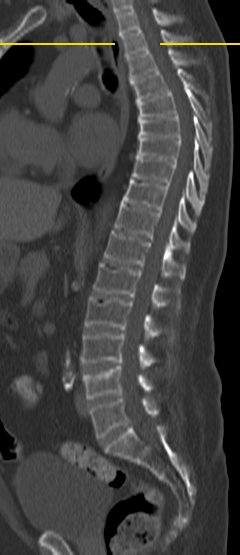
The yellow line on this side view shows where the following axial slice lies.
Level: T3.
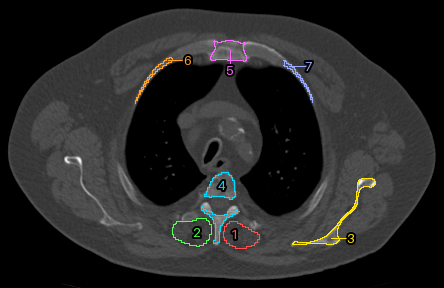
CT, axial slice, bone window.
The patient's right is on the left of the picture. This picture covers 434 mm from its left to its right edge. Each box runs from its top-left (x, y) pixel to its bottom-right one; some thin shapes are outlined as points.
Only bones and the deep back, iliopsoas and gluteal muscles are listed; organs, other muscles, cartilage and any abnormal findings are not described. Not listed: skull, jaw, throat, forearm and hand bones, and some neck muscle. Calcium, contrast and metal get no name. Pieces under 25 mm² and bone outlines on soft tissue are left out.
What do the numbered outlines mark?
1: left deep back muscles
2: right deep back muscles
3: left scapula
4: T3 vertebra
5: sternum
6: right 2nd rib
7: left 2nd rib
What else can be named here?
Part of T4: (182, 212) to (196, 220) and (203, 203) to (209, 210) and (243, 220) to (252, 226) and (229, 206) to (236, 210)
Left 3rd rib: (300, 180) to (326, 217)
Left 4th rib: (253, 220) to (260, 227)
Right 3rd rib: (118, 164) to (140, 205)
Right 4th rib: (197, 194) to (202, 203)
Right scapula: outline (65, 156) (78, 156) (81, 158) (81, 179) (83, 185) (113, 219) (124, 224) (139, 222) (142, 227) (139, 229) (136, 226) (131, 227) (125, 224) (105, 225) (101, 223) (102, 211) (100, 207) (81, 186) (79, 168) (76, 165) (66, 163) (64, 161)